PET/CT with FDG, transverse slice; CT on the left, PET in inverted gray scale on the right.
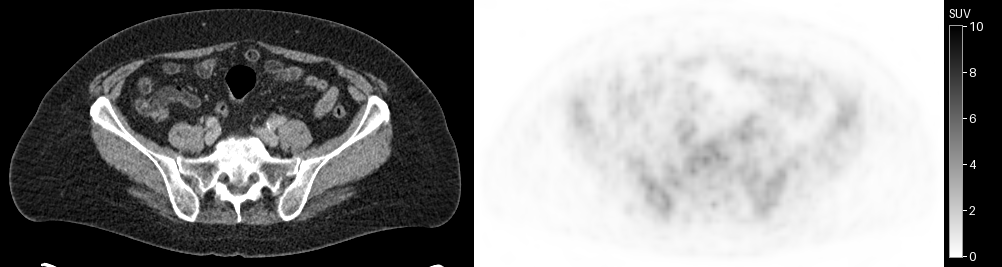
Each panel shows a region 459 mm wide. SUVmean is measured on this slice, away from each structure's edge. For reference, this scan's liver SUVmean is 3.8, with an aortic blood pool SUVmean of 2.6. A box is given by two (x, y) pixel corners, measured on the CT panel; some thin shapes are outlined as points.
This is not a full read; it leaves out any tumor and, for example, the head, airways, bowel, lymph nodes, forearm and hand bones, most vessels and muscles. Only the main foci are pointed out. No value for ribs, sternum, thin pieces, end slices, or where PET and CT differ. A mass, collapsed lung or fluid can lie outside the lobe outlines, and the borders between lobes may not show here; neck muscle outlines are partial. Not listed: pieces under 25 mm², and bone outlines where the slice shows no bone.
Pelvis.
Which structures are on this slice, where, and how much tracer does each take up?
Structures:
- Left iliac artery: (266, 115)-(287, 128)
- Right iliac artery: (205, 117)-(216, 127)
- Left iliac vein: (257, 128)-(278, 145)
- Right iliac vein: (205, 131)-(216, 145)
- Left deep back muscles: (245, 202)-(275, 225); SUVmean about 1.0
- Right deep back muscles: (202, 200)-(233, 224); SUVmean about 1.1
- Left gluteus maximus: (306, 189)-(353, 214); SUVmean about 0.7
- Right gluteus maximus: (126, 186)-(168, 214); SUVmean about 0.8
- Left gluteus medius: (314, 123)-(390, 193); SUVmean about 1.1
- Right gluteus medius: outline (92, 125) (101, 126) (139, 152) (161, 175) (164, 193) (140, 184) (109, 164) (92, 141); SUVmean about 1.0
- Left psoas: (277, 120)-(310, 150); SUVmean about 1.6
- Left iliacus: outline (362, 106) (364, 113) (361, 121) (344, 142) (324, 153) (306, 156) (306, 149) (341, 132); SUVmean about 1.1
- Right psoas: (169, 123)-(202, 148); SUVmean about 1.1
- Right iliacus: outline (132, 132) (138, 132) (159, 145) (173, 149) (175, 154) (171, 156) (152, 150) (140, 142)
- Left hip bone: outline (369, 95) (376, 95) (385, 103) (387, 121) (329, 157) (316, 172) (299, 213) (285, 221) (277, 210) (280, 197) (296, 179) (302, 160) (321, 157) (344, 143) (359, 127); SUVmean about 2.4
- Right hip bone: outline (102, 95) (108, 98) (114, 114) (132, 137) (155, 154) (175, 160) (179, 177) (198, 199) (198, 213) (193, 221) (180, 218) (176, 213) (162, 172) (151, 158) (124, 137) (94, 121) (91, 106); SUVmean about 2.4
- Sacrum: (177, 138)-(299, 216); SUVmean about 2.5